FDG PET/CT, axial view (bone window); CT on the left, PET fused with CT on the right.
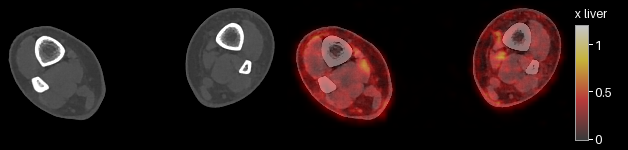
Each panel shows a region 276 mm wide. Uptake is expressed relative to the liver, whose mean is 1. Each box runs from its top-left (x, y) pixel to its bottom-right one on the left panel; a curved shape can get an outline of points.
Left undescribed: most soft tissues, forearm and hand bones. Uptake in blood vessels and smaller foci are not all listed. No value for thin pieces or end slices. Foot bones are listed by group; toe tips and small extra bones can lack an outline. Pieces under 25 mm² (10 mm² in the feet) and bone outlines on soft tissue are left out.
Lower legs.
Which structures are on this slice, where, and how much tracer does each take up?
The left fibula is at (239, 60) to (252, 74). Right fibula at (31, 77) to (49, 93). The left tibia is at (216, 21) to (244, 51), about 0.1 x liver. Right tibia (35, 35) to (64, 66): about 0.1 x liver.